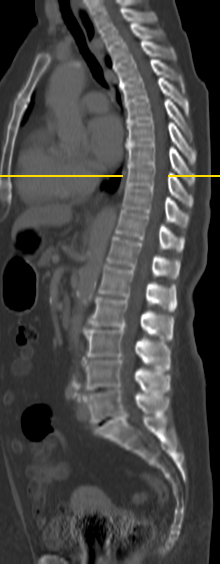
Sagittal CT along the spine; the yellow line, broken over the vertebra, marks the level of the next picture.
The slice is at T9.
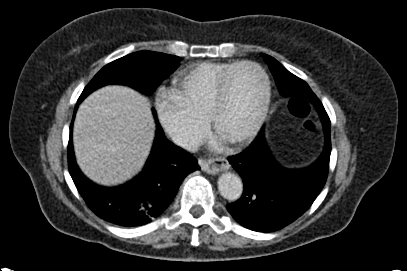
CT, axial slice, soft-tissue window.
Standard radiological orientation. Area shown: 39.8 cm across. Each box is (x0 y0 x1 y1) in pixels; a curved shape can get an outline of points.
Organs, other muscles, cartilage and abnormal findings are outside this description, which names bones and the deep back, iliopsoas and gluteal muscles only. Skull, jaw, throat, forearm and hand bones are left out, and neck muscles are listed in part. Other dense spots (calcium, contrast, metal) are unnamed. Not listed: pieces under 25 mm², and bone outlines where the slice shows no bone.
[{"structure": "part of T8", "location": "(193 229 197 244)"}, {"structure": "T9 vertebra", "location": "(165 177 226 233)"}, {"structure": "left 5th rib", "location": "(284 63 306 79)"}, {"structure": "left 6th rib", "location": "(322 98 335 124)"}, {"structure": "left 7th rib", "location": "(330 149 335 170)"}, {"structure": "left 8th rib", "location": "(310 189 326 213)"}, {"structure": "left 9th rib", "location": "outline 223,217 228,218 233,225 249,231 274,236 267,239 244,236 229,228"}, {"structure": "right 5th rib", "location": "(105 46 132 62)"}, {"structure": "right 6th rib", "location": "(70 85 83 104)"}, {"structure": "right 7th rib", "location": "(64 126 69 147)"}, {"structure": "right 8th rib", "location": "(65 171 78 197)"}, {"structure": "right 9th rib", "location": "outline 165,218 154,230 135,236 121,236 108,228 143,228"}, {"structure": "sternum", "location": "(190 46 218 56)"}, {"structure": "left deep back muscles", "location": "(199 228 241 247)"}, {"structure": "right deep back muscles", "location": "(150 226 189 242)"}]